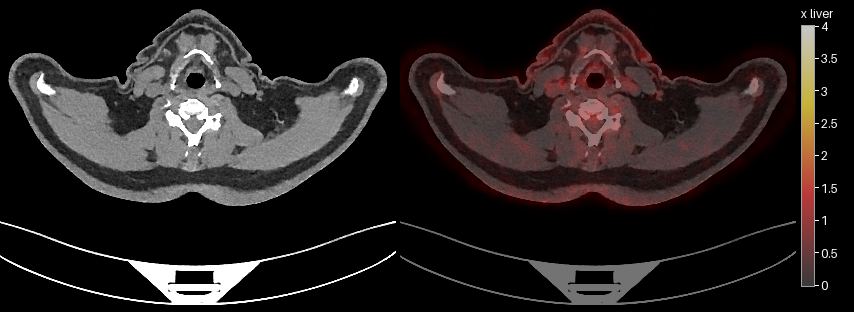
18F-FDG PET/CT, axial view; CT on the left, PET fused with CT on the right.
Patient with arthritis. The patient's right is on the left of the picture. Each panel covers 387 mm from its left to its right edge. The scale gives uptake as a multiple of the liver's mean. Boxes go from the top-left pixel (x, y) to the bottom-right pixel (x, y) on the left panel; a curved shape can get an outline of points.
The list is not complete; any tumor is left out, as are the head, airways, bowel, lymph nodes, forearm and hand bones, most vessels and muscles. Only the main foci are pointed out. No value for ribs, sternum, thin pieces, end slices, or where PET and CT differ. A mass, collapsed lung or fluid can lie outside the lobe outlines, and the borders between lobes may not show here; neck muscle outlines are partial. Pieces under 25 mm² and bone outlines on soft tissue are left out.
Level of the middle cervical spine.
Structures:
- Left deep back muscles (part): (201, 134) to (229, 163); mean uptake 0.4 times the liver's
- Right deep back muscles (part): (156, 136) to (181, 160); mean uptake 0.3 times the liver's
- Left clavicle: (340, 77) to (359, 94)
- Right clavicle: (36, 72) to (60, 96)
- Cervical vertebrae (parts of two levels): (182, 100) to (204, 108) and outline (179, 107) (190, 115) (202, 112) (205, 107) (210, 116) (221, 113) (224, 115) (219, 118) (221, 126) (218, 131) (208, 129) (203, 132) (197, 142) (197, 135) (207, 121) (180, 119) (192, 138) (192, 142) (188, 142) (182, 131) (167, 125) (165, 113) (178, 115)